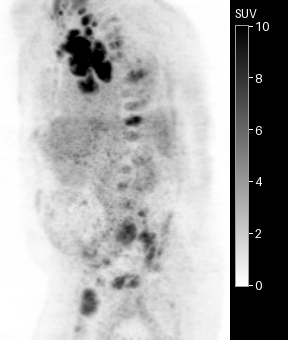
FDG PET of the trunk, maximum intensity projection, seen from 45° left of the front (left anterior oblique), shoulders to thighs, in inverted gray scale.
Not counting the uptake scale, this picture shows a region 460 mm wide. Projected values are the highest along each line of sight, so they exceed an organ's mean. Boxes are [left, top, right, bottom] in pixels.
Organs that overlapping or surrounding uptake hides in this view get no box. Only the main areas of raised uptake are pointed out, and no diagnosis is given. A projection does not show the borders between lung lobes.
The spleen is at [129, 111, 173, 166], projected value about SUV 3.6. Liver [35, 115, 127, 192]: projected value about SUV 3.3. Left kidney [123, 146, 162, 196]: peak SUV 5.4 in this picture. The urinary bladder is at [106, 266, 145, 294], peak SUV 7.7 in this picture.
Increased uptake in the chest covers [54, 26, 125, 103] (peak above SUV 10, the top of the scale). There is a focus of increased uptake in the lower neck or upper chest, near the midline (peak above SUV 10, the top of the scale), at [78, 12, 94, 27]. Focal uptake over the spine, at [121, 113, 147, 127]: peak above SUV 10, the top of the scale. A focus of increased uptake lies over the sacrum, at [136, 225, 157, 245]; peak SUV 8.7 in this picture. An area of increased uptake lies over the right hip bone, covering [113, 218, 138, 246]; peak SUV 8.5 in this picture. A focus of increased uptake lies in the chest, right of the midline, at [52, 0, 74, 25]; peak SUV 8.1 in this picture.